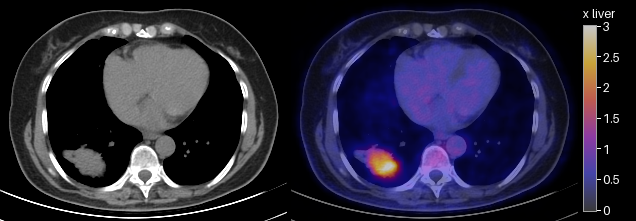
PET/CT with FDG, transverse slice; left: CT; right: fused PET/CT.
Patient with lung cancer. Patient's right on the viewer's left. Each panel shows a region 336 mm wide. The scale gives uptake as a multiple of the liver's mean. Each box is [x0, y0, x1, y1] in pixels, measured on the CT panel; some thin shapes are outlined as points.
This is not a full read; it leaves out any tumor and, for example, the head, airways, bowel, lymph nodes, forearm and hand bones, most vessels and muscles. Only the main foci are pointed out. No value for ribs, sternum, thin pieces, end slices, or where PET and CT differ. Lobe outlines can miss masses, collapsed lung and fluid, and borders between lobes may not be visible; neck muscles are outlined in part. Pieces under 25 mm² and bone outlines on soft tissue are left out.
Chest.
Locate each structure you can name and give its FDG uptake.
Structures:
Lower lobe of the left lung: [165, 86, 242, 184]; about 0.3 x liver
Lower lobe of the right lung: [48, 103, 141, 187]; about 0.4 x liver
Middle lobe of the right lung: [47, 36, 125, 115]; about 0.3 x liver
Upper lobe of the left lung: outline 185,36 191,36 225,59 238,85 231,85 200,102 211,83 211,66 201,53 186,42; about 0.2 x liver
Heart muscle: outline 182,49 194,51 203,58 209,77 205,93 195,109 185,118 173,120 172,117 182,111 199,90 202,81 199,64 192,57 181,55 173,61 163,80 148,95 146,88 165,60
Left atrium: [136, 100, 169, 128]; about 0.6 x liver
Right atrium: [102, 60, 143, 122]; about 0.7 x liver
Left ventricle: [149, 56, 201, 116]; about 0.7 x liver
Right ventricle: [120, 43, 177, 90]; about 0.7 x liver
Aorta: [154, 135, 175, 157]; about 0.8 x liver
Left paraspinal muscles: [150, 186, 183, 199]; about 0.4 x liver
Right paraspinal muscles: [111, 187, 141, 200]; about 0.4 x liver
Sternum: [136, 30, 150, 36]
Vertebrae (parts of two levels): [129, 146, 159, 183] and [140, 186, 149, 196]; about 1.0 x liver
Right ribs: [55, 52, 71, 67] and [42, 76, 50, 93] and [43, 110, 47, 133] and [50, 154, 69, 182] and [100, 168, 130, 191]
Left ribs: [222, 54, 237, 71] and [240, 82, 247, 98] and [241, 111, 246, 133] and [207, 157, 234, 186] and [158, 166, 177, 187]
There is a focus of increased uptake in the chest, right of the midline (peak above the display maximum of 3 x liver), at [78, 151, 108, 177].